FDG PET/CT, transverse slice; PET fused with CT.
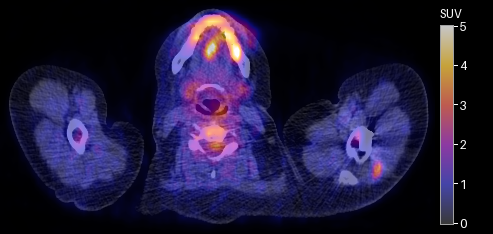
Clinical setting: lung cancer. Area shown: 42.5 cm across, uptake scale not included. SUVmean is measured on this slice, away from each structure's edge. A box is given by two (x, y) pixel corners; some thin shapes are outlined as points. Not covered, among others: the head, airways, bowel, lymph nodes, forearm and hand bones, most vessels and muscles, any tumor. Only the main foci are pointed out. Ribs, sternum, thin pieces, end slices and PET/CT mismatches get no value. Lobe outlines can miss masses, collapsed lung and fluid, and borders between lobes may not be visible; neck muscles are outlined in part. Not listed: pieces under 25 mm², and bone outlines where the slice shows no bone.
Level of the middle cervical spine.
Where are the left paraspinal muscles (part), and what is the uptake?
At (219, 158)-(241, 181); mean SUV 1.3.
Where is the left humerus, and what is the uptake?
At (346, 126)-(371, 163); mean SUV 1.1.
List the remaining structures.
Right paraspinal muscles (part): (185, 159)-(204, 178); mean SUV 0.9
Right humerus: (68, 119)-(87, 155); mean SUV 1.4
Cervical vertebrae (parts of two levels): (189, 124)-(235, 149) and (193, 142)-(203, 151) and (210, 142)-(237, 160); mean SUV 3.0
Left scapula: (338, 170)-(357, 185)
There is a focus of increased uptake at the level of the middle of the neck, over 4 cm in front of the spine (peak above the display maximum of SUV 5), at (205, 27)-(240, 60). Focal uptake at the level of the middle of the neck, over 4 cm in front of the spine, near the midline, at (192, 17)-(223, 40): SUV up to 4.3 here. There is a focus of increased uptake at the level of the middle of the neck, near the midline, next to the spine (SUV up to 3.6 here), at (212, 143)-(219, 147).